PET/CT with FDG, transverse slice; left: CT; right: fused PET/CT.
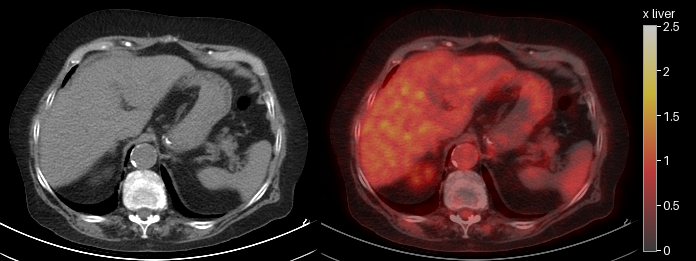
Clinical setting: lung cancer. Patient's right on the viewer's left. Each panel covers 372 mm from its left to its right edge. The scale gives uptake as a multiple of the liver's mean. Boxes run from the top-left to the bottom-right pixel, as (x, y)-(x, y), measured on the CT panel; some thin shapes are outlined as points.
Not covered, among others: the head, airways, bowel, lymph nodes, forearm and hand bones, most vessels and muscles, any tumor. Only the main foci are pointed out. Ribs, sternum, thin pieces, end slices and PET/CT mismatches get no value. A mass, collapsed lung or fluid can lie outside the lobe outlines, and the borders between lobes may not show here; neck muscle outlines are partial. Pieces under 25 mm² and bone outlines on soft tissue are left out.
Level of the lung bases and upper abdomen.
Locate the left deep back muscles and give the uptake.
At (149, 222)-(191, 238); mean uptake 0.4 times the liver's.
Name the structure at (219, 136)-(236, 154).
Pancreas.
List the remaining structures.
Stomach: (169, 69)-(231, 150); mean uptake 0.7 times the liver's
Right adrenal gland: (109, 142)-(118, 153)
Left lower lobe: outline (162, 169) (166, 172) (172, 190) (181, 205) (190, 213) (198, 215) (191, 217) (183, 214) (174, 206) (171, 193) (165, 185)
Aorta: (131, 143)-(157, 168); mean uptake 0.8 times the liver's
Liver: (40, 55)-(194, 183); mean uptake on this slice 1.0 times the whole liver's mean
Right lower lobe: (63, 195)-(116, 214)
Right kidney: (104, 168)-(111, 176)
Right deep back muscles: (87, 220)-(139, 236); mean uptake 0.3 times the liver's
Left ribs: (267, 98)-(273, 116) and (276, 132)-(280, 151) and (248, 183)-(267, 205) and (188, 222)-(212, 228)
Inferior vena cava: (117, 124)-(136, 139)
Spleen: (197, 141)-(271, 197); mean uptake 0.7 times the liver's
Vertebra: (126, 174)-(164, 209) and (129, 216)-(158, 237); mean uptake 0.3 times the liver's
Right ribs: (68, 60)-(77, 66) and (46, 89)-(55, 106) and (34, 118)-(38, 141) and (35, 164)-(51, 192) and (82, 216)-(104, 221)